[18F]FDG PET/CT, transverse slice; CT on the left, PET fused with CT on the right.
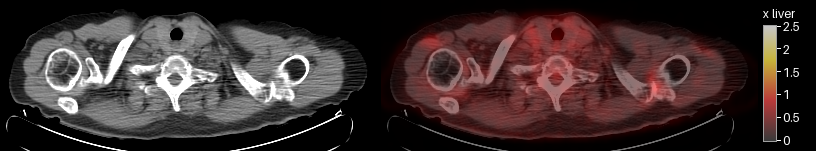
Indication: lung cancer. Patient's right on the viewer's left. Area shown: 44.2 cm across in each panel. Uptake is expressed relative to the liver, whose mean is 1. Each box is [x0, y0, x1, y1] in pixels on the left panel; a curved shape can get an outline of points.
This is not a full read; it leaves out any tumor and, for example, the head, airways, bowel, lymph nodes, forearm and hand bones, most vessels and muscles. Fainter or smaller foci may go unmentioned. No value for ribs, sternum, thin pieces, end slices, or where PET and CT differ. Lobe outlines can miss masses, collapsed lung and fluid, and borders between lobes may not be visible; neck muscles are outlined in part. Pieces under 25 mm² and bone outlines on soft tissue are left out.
Level of the thoracic inlet.
[{"structure": "left thyroid lobe", "location": "[183, 26, 196, 47]"}, {"structure": "right thyroid lobe", "location": "[159, 27, 170, 48]"}, {"structure": "left deep back muscles", "location": "[180, 88, 200, 109]", "uptake": "mean uptake 0.3 times the liver's"}, {"structure": "right deep back muscles", "location": "[147, 90, 168, 109]", "uptake": "mean uptake 0.4 times the liver's"}, {"structure": "left clavicle", "location": "[237, 72, 272, 100]"}, {"structure": "right clavicle", "location": "outline 128,37 132,38 131,41 112,78 106,84 98,85 109,69 118,46"}, {"structure": "left humerus", "location": "[277, 54, 309, 86]", "uptake": "mean uptake 0.1 times the liver's"}, {"structure": "right humerus", "location": "[45, 49, 81, 91]", "uptake": "mean uptake 0.1 times the liver's"}, {"structure": "left scapula", "location": "[271, 78, 293, 99]"}, {"structure": "right scapula", "location": "[76, 58, 102, 87] and [58, 95, 76, 112]", "uptake": "mean uptake 0.3 times the liver's"}, {"structure": "vertebrae (parts of three levels)", "location": "[166, 55, 186, 64] and outline 166,63 177,67 186,65 192,76 203,80 189,85 178,95 178,110 173,108 169,95 156,81 and [145, 86, 153, 94]"}, {"structure": "right rib", "location": "[131, 63, 162, 75]"}, {"structure": "left rib", "location": "[189, 65, 217, 81]"}]